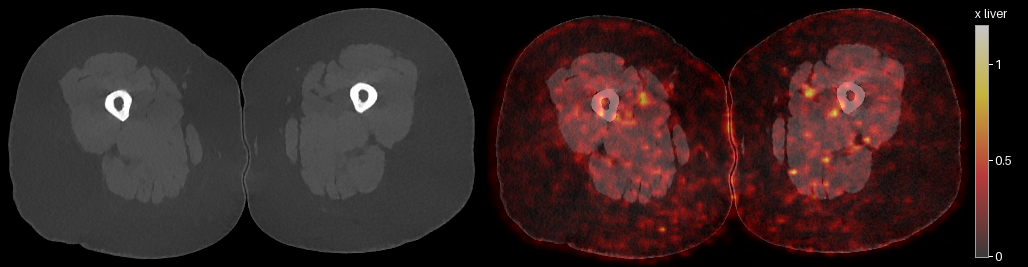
18F-FDG PET/CT, axial view (bone window); left: CT; right: fused PET/CT.
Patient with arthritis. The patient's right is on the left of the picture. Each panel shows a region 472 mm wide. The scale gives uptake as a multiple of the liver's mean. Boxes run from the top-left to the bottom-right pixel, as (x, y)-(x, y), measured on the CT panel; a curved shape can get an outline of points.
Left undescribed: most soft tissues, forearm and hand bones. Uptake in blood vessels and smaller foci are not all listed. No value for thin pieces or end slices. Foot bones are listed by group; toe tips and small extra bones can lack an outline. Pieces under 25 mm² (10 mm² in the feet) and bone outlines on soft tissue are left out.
Thighs.
[{"structure": "left femur", "location": "(351, 80)-(377, 113)", "uptake": "about 0.2 x liver"}, {"structure": "right femur", "location": "(105, 88)-(131, 121)", "uptake": "about 0.3 x liver"}]